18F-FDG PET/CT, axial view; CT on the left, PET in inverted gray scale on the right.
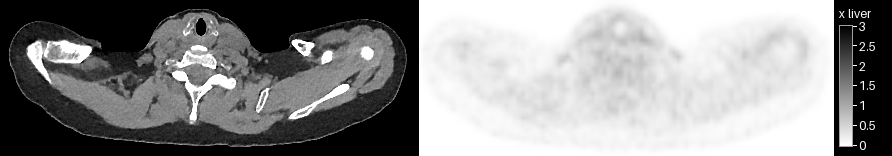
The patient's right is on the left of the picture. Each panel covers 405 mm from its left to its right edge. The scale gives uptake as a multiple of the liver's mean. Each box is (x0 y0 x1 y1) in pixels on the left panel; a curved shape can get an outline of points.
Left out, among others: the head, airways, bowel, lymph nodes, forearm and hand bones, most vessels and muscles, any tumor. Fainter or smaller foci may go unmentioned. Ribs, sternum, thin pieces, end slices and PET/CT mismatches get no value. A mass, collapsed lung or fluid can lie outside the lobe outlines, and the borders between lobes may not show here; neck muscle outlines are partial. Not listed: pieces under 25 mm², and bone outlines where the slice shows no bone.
The slice passes through the thoracic inlet.
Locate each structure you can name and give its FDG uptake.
The left paraspinal muscles are at (200 90 230 120), about 0.4 x liver. Right paraspinal muscles (160 86 187 115): about 0.4 x liver. Left clavicle at (291 38 312 54). Right clavicle, (44 43 95 62), about 0.2 x liver. Left humerus, (353 38 378 67), about 0.2 x liver. Left scapula at outline 339,84 347,84 349,88 337,96 322,100 304,116 288,119 291,112 318,100 and (319 48 344 65). Right scapula, outline 33,40 40,41 43,68 59,91 47,85 27,62 24,54 26,46, about 0.3 x liver. The vertebrae (parts of three levels) are at (193 46 203 50) and (166 52 226 67) and outline 176,71 183,72 193,88 201,88 215,75 234,78 235,87 232,90 213,88 201,97 195,111 197,117 192,122 189,119 192,100 181,81 170,76, about 0.6 x liver.